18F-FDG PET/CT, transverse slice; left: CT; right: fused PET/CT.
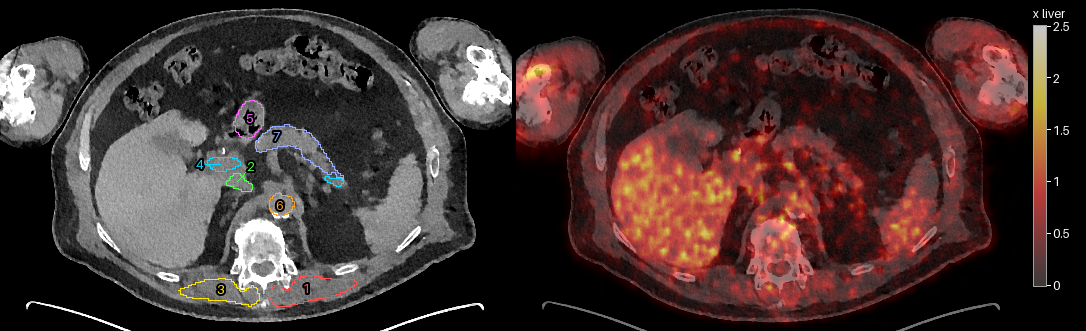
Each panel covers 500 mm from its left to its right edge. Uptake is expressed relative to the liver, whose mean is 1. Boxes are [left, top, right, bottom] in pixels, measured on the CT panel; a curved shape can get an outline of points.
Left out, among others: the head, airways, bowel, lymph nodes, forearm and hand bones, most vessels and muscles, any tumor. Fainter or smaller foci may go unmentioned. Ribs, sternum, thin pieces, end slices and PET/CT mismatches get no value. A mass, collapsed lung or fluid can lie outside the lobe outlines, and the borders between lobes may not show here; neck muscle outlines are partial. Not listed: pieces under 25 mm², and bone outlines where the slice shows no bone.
Abdominal level.
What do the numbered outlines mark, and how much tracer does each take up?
1: left deep back muscles, mean uptake 0.5 times the liver's
2: inferior vena cava, mean uptake 0.7 times the liver's
3: right deep back muscles, mean uptake 0.5 times the liver's
4: portal and splenic vein, mean uptake 0.7 times the liver's
5: stomach, mean uptake 0.3 times the liver's
6: aorta, mean uptake 1.0 times the liver's
7: pancreas, mean uptake 0.4 times the liver's
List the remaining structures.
Left adrenal gland: [307, 181, 315, 205]
Right adrenal gland: [230, 190, 243, 197]
Gallbladder: [149, 130, 192, 159]; mean uptake 0.3 times the liver's
Liver: [95, 110, 234, 266]; here 1.1 times the whole liver's mean
Spleen: [361, 157, 423, 252]; mean uptake 0.7 times the liver's
Vertebra: [236, 221, 291, 292] and [261, 301, 266, 308]; mean uptake 0.7 times the liver's
Right ribs: [80, 153, 90, 170] and [98, 224, 120, 254] and [232, 263, 239, 273] and [158, 273, 179, 281]
Left ribs: [431, 148, 439, 178] and [395, 227, 419, 252] and [286, 260, 295, 272] and [335, 265, 356, 274]